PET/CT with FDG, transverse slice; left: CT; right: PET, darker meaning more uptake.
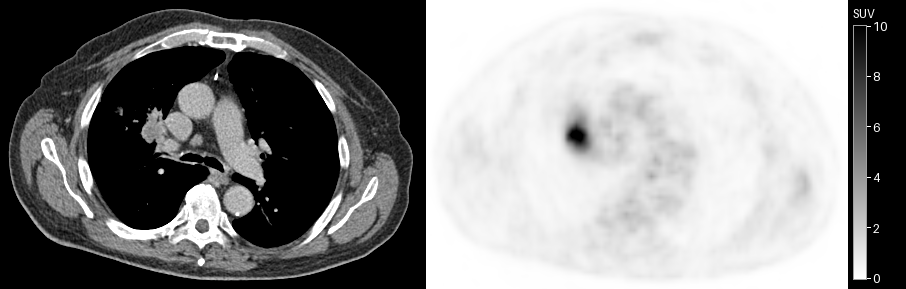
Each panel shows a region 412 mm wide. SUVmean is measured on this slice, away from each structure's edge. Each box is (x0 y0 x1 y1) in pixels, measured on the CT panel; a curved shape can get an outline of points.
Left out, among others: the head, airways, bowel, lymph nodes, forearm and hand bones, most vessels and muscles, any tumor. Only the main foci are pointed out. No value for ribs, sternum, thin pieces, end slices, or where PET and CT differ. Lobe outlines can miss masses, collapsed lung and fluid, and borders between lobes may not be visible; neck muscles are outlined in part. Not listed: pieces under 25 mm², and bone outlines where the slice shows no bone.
The slice passes through the chest.
Left lower lobe, (234 174 331 247), SUVmean about 0.4. Right lower lobe (97 164 206 228): SUVmean about 0.5. Left upper lobe (229 52 339 193): SUVmean about 0.5. Right upper lobe (87 46 223 185): SUVmean about 0.6. The aorta is at (178 83 214 117) and (223 184 253 216), SUVmean about 1.8. The pulmonary artery is at (214 98 262 177), SUVmean about 1.8. Left deep back muscles (206 245 242 265): SUVmean about 0.9. Right deep back muscles (158 241 196 260): SUVmean about 1.1. Left scapula at outline 374,177 377,185 372,197 354,208 338,228 328,232 361,199. The right scapula is at outline 46,138 50,139 55,147 69,188 84,202 92,217 87,215 68,191 59,167 44,154 41,143, SUVmean about 1.1. Sternum: (203 32 245 51). The vertebrae (parts of two levels) are at (203 184 214 191) and (169 184 229 248) and (198 257 203 264), SUVmean about 1.8. Right ribs: (135 40 163 57) and (81 89 99 125) and (80 160 91 193) and outline 182,207 186,210 186,219 169,234 155,238 121,236 109,225 112,220 137,231 156,229 169,223. The left ribs are at (315 81 334 111) and (338 138 348 167) and outline 337,197 339,197 339,202 330,219 326,221 316,236 301,244 309,237 315,223 and (220 214 236 236).
There is a focus of increased uptake in the chest, right of the midline, next to the right upper lobe (peak over SUV 10, where the scale ends), at (139 114 166 153).